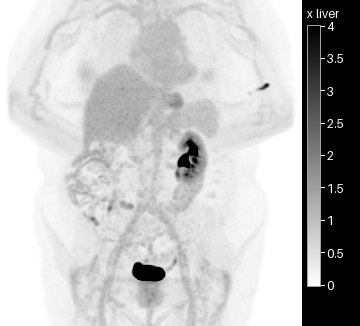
FDG PET maximum intensity projection (MIP), anterior view, shoulders to thighs, in inverted gray scale.
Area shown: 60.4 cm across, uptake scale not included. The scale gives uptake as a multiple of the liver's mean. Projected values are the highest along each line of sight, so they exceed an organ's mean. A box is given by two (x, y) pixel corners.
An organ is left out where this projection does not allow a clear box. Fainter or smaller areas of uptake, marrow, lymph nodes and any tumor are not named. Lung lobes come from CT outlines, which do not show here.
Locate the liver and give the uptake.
At (83, 66)-(170, 152); projected value about 1.2 x the liver's mean.
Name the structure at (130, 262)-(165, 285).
Urinary bladder, peak over 4 x liver, where the scale ends.
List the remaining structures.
Left kidney: (173, 130)-(207, 190); peak over 4 x liver, where the scale ends
Spleen: (169, 99)-(218, 145); projected value about 0.9 x the liver's mean
Focal uptake in or next to an arm or hand, at (258, 82)-(268, 89): peak uptake 3.7 times the liver's mean.